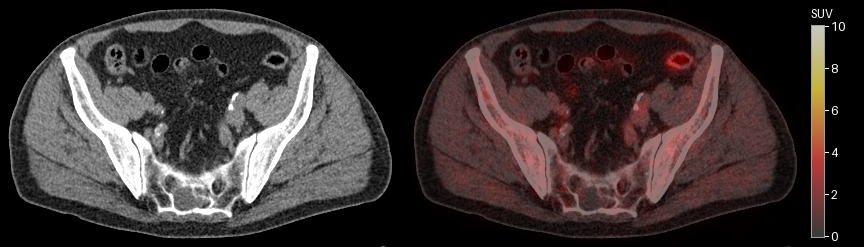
[18F]FDG PET/CT, axial slice; left: CT; right: fused PET/CT.
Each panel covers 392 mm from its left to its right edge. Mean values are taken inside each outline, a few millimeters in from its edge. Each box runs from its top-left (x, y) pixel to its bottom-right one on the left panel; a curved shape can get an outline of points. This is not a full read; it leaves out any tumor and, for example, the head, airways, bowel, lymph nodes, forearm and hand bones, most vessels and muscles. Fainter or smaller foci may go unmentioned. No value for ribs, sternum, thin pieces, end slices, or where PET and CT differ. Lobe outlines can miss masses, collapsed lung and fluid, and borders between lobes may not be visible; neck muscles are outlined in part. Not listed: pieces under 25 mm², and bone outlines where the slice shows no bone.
Pelvic level.
| Structure | Location | Uptake |
|---|---|---|
| left iliac artery | (233, 93) to (244, 104) | - |
| right iliac artery | (156, 103) to (163, 112) | - |
| left iliac vein | (227, 108) to (244, 126) | SUVmean 1.6 |
| right iliac vein | (142, 94) to (158, 113) | - |
| left gluteus maximus | outline (353, 160) (363, 160) (367, 167) (366, 178) (355, 189) (305, 199) (250, 221) (244, 218) (281, 188) | SUVmean 0.9 |
| right gluteus maximus | outline (31, 153) (97, 187) (132, 200) (146, 218) (131, 218) (50, 192) (31, 172) (28, 162) | SUVmean 0.9 |
| left gluteus medius | outline (334, 77) (344, 80) (357, 105) (366, 134) (363, 147) (326, 164) (279, 179) (279, 170) (330, 115) | SUVmean 0.8 |
| right gluteus medius | outline (42, 80) (49, 83) (58, 118) (70, 133) (110, 163) (113, 172) (109, 176) (91, 175) (86, 170) (45, 155) (31, 144) (27, 135) (28, 113) (34, 90) | SUVmean 0.8 |
| left gluteus minimus | outline (319, 60) (333, 76) (326, 113) (317, 129) (293, 146) (291, 139) (304, 126) (313, 109) (314, 70) | SUVmean 0.8 |
| right gluteus minimus | outline (57, 67) (63, 73) (73, 109) (95, 134) (101, 149) (91, 146) (79, 135) (57, 107) (51, 92) (51, 76) | SUVmean 0.8 |
| left iliopsoas | (244, 56) to (306, 126) | SUVmean 0.9 |
| right iliopsoas | (82, 65) to (143, 122) | SUVmean 0.8 |
| left ilium | outline (308, 45) (317, 48) (318, 53) (313, 70) (312, 102) (306, 121) (286, 143) (260, 192) (252, 201) (247, 201) (248, 163) (256, 146) (254, 137) (277, 125) (293, 107) (299, 83) (307, 69) | SUVmean 1.4 |
| right ilium | outline (67, 48) (73, 48) (73, 62) (96, 109) (129, 131) (140, 159) (141, 190) (136, 196) (117, 172) (104, 142) (77, 113) (67, 71) (60, 58) (60, 53) | SUVmean 1.4 |
| sacrum | (134, 136) to (253, 216) | SUVmean 0.9 |